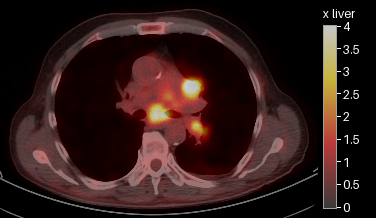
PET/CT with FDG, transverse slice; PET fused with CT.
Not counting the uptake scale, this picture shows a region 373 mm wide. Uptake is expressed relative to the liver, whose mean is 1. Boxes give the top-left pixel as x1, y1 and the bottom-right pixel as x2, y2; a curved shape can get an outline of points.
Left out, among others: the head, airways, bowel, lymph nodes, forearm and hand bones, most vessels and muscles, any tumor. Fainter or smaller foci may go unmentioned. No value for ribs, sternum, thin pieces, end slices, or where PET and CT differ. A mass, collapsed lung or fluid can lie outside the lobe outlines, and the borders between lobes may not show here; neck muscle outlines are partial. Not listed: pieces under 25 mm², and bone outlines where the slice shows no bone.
Chest.
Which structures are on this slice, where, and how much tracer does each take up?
Lower lobe of the left lung x1=176 y1=126 x2=250 y2=176: about 0.3 x liver. Lower lobe of the right lung x1=65 y1=118 x2=143 y2=180: about 0.2 x liver. The upper lobe of the left lung is at x1=163 y1=33 x2=256 y2=134, about 0.2 x liver. Upper lobe of the right lung, x1=56 y1=35 x2=160 y2=143, about 0.2 x liver. The aorta is at x1=132 y1=56 x2=160 y2=81 and x1=164 y1=122 x2=185 y2=144, about 0.7 x liver. Pulmonary artery x1=128 y1=74 x2=192 y2=121: about 1.2 x liver. Left paraspinal muscles x1=159 y1=178 x2=188 y2=196: about 0.4 x liver. Right paraspinal muscles x1=123 y1=178 x2=151 y2=196: about 0.3 x liver. The left scapula is at outline 276,138 281,140 279,149 271,152 258,167 240,177 243,172 255,168 263,160. Right scapula at outline 36,150 43,151 55,169 60,170 76,183 64,178 47,163 39,162 33,154. Sternum: x1=135 y1=22 x2=166 y2=34. Vertebrae (parts of two levels): x1=146 y1=133 x2=166 y2=151 and outline 145,138 151,139 147,143 149,152 166,152 166,165 180,180 181,185 176,184 164,172 158,176 147,173 136,184 130,184 145,165 and x1=152 y1=177 x2=159 y2=192. Right ribs: x1=83 y1=34 x2=98 y2=46 and x1=51 y1=73 x2=60 y2=93 and x1=49 y1=113 x2=56 y2=128 and x1=56 y1=143 x2=68 y2=162 and outline 139,153 143,164 129,181 123,180 115,186 102,189 90,187 83,181 84,178 96,182 117,180 135,166. Left ribs: x1=203 y1=30 x2=221 y2=42 and x1=249 y1=71 x2=259 y2=97 and x1=254 y1=116 x2=261 y2=136 and x1=234 y1=152 x2=251 y2=175 and outline 170,154 183,171 197,179 210,182 213,186 205,187 184,182 168,163.
Focal uptake in the chest, left of the midline, next to the pulmonary artery, at x1=181 y1=76 x2=204 y2=100: peak above the display maximum of 4 x liver. A focus of increased uptake lies in the chest, near the midline, next to the pulmonary artery, at x1=146 y1=102 x2=175 y2=124; peak above the display maximum of 4 x liver. A focus of increased uptake lies in the chest, left of the midline, at x1=189 y1=119 x2=208 y2=138; up to 3.6 x liver.